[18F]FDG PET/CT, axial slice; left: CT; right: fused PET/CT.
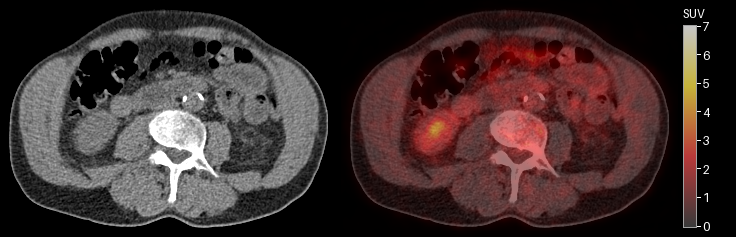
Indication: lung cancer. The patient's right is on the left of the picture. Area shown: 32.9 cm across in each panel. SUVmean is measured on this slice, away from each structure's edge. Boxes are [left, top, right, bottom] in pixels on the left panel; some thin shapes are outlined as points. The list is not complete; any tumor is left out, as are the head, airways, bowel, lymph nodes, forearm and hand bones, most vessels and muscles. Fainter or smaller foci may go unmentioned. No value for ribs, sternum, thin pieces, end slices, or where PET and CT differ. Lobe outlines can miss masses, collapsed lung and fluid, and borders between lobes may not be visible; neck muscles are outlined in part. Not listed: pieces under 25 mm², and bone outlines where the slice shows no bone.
Abdominal level.
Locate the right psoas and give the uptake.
At [115, 118, 146, 157]; SUVmean 0.7.
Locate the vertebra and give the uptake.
At [149, 110, 215, 201]; SUVmean 2.0.
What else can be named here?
Left psoas: [207, 122, 229, 164]; SUVmean 0.7
Right deep back muscles: [112, 168, 168, 214]; SUVmean 0.7
Right kidney: [76, 111, 117, 150]; SUVmean 2.8
Left deep back muscles: [178, 173, 232, 214]; SUVmean 0.9
Aorta: [183, 93, 203, 109]; SUVmean 1.6
Inferior vena cava: [158, 101, 174, 107]
Liver: [52, 99, 61, 127]
Increased uptake in or close to the right kidney lies at [91, 125, 97, 132]; peak SUV 4.2 in this picture.